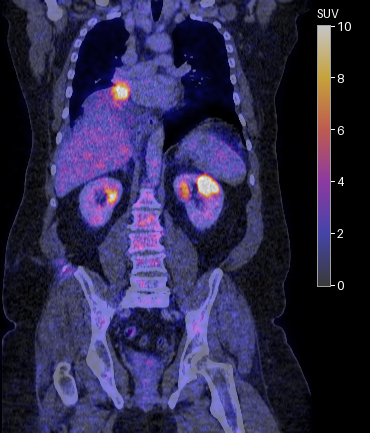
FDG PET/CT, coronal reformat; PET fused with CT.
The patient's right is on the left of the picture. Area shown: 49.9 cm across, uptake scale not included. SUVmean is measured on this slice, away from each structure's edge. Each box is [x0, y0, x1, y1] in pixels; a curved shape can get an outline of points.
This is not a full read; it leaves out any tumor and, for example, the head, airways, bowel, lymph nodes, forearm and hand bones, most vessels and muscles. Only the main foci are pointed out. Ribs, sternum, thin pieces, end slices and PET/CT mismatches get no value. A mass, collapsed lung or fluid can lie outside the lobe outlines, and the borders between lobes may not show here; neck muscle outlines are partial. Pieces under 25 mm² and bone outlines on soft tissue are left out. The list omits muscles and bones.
The plane lies in the middle of the trunk.
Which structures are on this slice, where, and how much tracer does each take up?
Outlined structures:
Left adrenal: [177, 161, 182, 162]
Right adrenal: [118, 163, 126, 171]
Left kidney: [173, 174, 223, 228]; mean SUV 5.5
Right kidney: [79, 176, 121, 226]; mean SUV 3.7
Liver: [54, 126, 132, 196]; mean SUV 2.9
Lower lobe of the left lung: [163, 92, 241, 149]; mean SUV 0.4
Middle lobe of the right lung: outline 88,79 109,81 110,83 109,85 100,85 91,89 87,95 79,99 74,111 69,110 73,82 75,84; mean SUV 0.8
Upper lobe of the left lung: [172, 19, 231, 95]; mean SUV 0.6
Upper lobe of the right lung: [73, 19, 126, 83]; mean SUV 0.6
Spleen: [180, 129, 246, 185]; mean SUV 2.0
Stomach with its contents: [175, 148, 189, 158]
Left lobe of the thyroid: [161, 0, 173, 18]; mean SUV 1.2
Right lobe of the thyroid: [140, 0, 150, 16]; mean SUV 2.0
Left atrium: [132, 75, 174, 106]; mean SUV 1.7
Aorta: [145, 126, 163, 185] and [146, 36, 170, 50]; mean SUV 2.0
Pulmonary artery: [126, 54, 170, 76]; mean SUV 1.6
Increased uptake in or close to the left kidney lies at [179, 180, 189, 198] and [195, 172, 219, 198]; highest among them: peak above the display maximum of SUV 10. Increased uptake in or close to the right kidney lies at [95, 217, 99, 218], [99, 206, 100, 209] and [102, 182, 117, 205]; brightest of these: peak above the display maximum of SUV 10.
Focal uptake in the chest, right of the midline, at [109, 79, 129, 108]: peak above the display maximum of SUV 10.